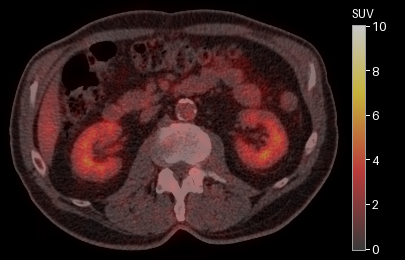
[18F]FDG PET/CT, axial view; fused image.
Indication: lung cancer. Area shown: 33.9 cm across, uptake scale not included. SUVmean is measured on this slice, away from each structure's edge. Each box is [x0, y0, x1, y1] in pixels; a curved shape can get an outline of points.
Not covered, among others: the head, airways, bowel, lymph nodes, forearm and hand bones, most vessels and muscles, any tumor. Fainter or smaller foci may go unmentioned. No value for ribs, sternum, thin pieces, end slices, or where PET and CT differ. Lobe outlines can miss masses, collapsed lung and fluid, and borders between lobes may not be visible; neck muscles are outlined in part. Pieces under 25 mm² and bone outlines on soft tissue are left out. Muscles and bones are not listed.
Abdominal level.
Anatomy and uptake:
Left kidney: [235, 110, 288, 168]; SUVmean 3.4
Right kidney: [70, 123, 120, 180]; SUVmean 3.3
Liver: [38, 75, 60, 163]; SUVmean 2.0
Pancreas: [121, 90, 160, 109]; SUVmean 1.5
Aorta: [175, 99, 195, 118]; SUVmean 1.7
Inferior vena cava: [140, 106, 159, 122]
Increased uptake in or close to the left kidney lies at [259, 149, 271, 160] and [273, 132, 281, 143]; highest among them: peak SUV 5.4 in this picture. On PET there is increased uptake at [82, 154, 102, 171] and [83, 139, 87, 148], in or next to the right kidney (brightest of these: peak SUV 4.8 in this picture).